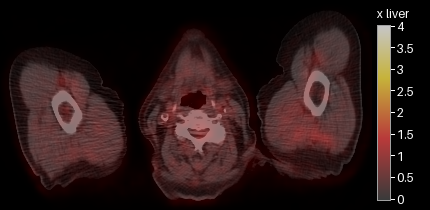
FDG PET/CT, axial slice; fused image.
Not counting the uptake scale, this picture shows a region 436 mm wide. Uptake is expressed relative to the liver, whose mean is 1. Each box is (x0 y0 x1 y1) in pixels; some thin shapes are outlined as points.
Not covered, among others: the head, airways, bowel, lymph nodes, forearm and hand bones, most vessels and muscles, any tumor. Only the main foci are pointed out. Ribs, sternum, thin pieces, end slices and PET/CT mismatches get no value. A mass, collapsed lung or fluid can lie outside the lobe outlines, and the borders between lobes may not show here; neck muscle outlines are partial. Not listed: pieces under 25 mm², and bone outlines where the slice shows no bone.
Level of the middle cervical spine.
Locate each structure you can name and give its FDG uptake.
On this slice:
- Left humerus: (304 71 328 115); mean uptake 0.3 times the liver's
- Right humerus: (52 91 80 133); mean uptake 0.4 times the liver's
- Cervical vertebrae (parts of two levels): (191 110 200 114) and (176 113 224 154); mean uptake 0.5 times the liver's